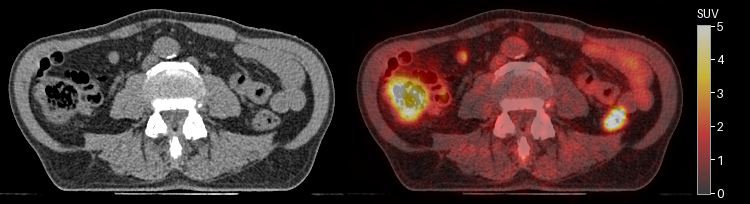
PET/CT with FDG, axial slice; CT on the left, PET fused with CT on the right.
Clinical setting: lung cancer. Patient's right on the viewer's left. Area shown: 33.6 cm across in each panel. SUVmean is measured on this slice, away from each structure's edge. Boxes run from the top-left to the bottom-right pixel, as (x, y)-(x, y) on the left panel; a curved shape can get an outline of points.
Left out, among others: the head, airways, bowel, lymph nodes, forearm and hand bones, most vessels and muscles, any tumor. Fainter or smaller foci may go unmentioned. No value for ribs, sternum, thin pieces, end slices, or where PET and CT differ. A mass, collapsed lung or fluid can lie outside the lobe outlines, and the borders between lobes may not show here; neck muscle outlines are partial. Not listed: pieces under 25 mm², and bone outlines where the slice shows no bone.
Abdomen.
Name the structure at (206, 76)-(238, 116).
Left psoas, SUVmean 0.9.
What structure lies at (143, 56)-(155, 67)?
Inferior vena cava.
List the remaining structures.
Right deep back muscles: (103, 136)-(169, 178); SUVmean 0.9
Vertebrae (parts of two levels): (153, 62)-(197, 73) and outline (158, 99) (194, 100) (192, 108) (202, 119) (205, 135) (198, 136) (195, 122) (187, 119) (189, 109) (178, 107) (159, 110) (160, 121) (154, 123) (151, 135) (147, 135) (147, 122) (156, 110) (153, 102) and (153, 120)-(165, 133) and (184, 120)-(197, 138) and (175, 139)-(180, 150) and (173, 139)-(175, 152)
Left deep back muscles: (184, 134)-(246, 178); SUVmean 1.0
Aorta: (153, 37)-(178, 58); SUVmean 1.2
Right psoas: (112, 76)-(143, 118); SUVmean 0.8
Further areas of uptake in the abdomen or pelvis: (42, 82)-(76, 117) and (258, 109)-(276, 128); highest among them: peak above SUV 5, the top of the scale.